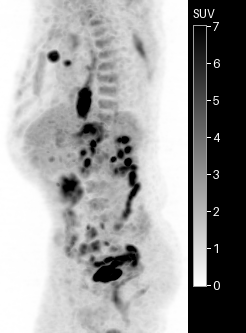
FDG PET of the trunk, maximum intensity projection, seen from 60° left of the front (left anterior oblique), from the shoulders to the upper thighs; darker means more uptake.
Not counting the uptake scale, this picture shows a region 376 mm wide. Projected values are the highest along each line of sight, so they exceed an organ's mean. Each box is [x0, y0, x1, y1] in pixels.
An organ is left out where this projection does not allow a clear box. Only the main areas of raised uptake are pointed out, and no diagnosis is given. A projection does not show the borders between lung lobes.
| Structure | Location | Uptake |
|---|---|---|
| stomach | [50, 119, 109, 155] | peak over SUV 7, where the scale ends |
| left kidney | [104, 122, 140, 182] | peak over SUV 7, where the scale ends |
| right kidney | [67, 131, 106, 182] | peak over SUV 7, where the scale ends |
| urinary bladder | [86, 254, 133, 287] | peak over SUV 7, where the scale ends |
Increased uptake in the chest, near the midline covers [75, 49, 98, 121] (peak over SUV 7, where the scale ends). There is a focus of increased uptake in the right lung field, in or next to the right upper lobe (peak over SUV 7, where the scale ends), at [46, 50, 60, 62]. There is a focus of increased uptake in the right lung field, in or next to the right upper lobe (peak over SUV 7, where the scale ends), at [63, 59, 72, 67]. There is a focus of increased uptake in the chest, left of the midline (peak SUV 4.9 in this picture), at [132, 34, 145, 59]. There is a focus of increased uptake in the chest, right of the midline (peak SUV 3.7 in this picture), at [68, 34, 79, 50].
Further increased uptake at [59, 173, 83, 204], [79, 241, 100, 255], [112, 284, 120, 305] and [89, 227, 97, 239] (highest among them: peak over SUV 7, where the scale ends) lies outside the named organs, though on this projection it may overlap them. There is also increased uptake at [117, 163, 141, 219] and [120, 244, 140, 270] on this projection (highest among them: peak over SUV 7, where the scale ends).